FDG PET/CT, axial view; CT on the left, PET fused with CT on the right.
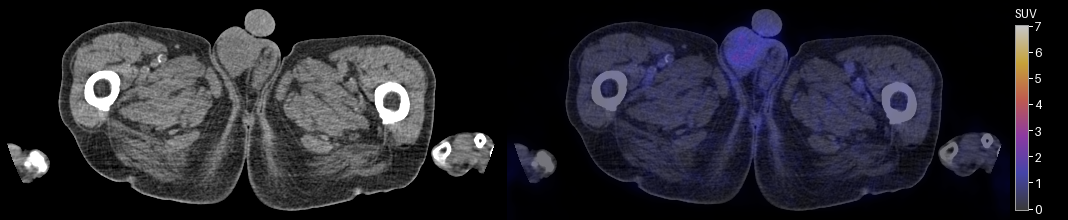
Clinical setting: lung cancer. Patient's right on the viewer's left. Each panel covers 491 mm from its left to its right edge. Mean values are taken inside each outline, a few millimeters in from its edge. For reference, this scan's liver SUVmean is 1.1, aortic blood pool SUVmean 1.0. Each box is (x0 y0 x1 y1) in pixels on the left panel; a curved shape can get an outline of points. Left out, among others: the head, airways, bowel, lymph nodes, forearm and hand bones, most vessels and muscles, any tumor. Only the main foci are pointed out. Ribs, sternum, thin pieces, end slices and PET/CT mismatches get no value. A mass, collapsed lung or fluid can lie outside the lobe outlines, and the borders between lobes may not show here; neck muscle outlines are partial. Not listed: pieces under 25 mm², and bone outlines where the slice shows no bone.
Upper thighs.
| Structure | Location | Uptake |
|---|---|---|
| left gluteus maximus | (323 146 379 174) | SUVmean 0.3 |
| right gluteus maximus | (112 129 183 172) | SUVmean 0.3 |
| left femur | (374 82 409 124) | SUVmean 0.5 |
| right femur | (84 70 119 111) | SUVmean 0.4 |